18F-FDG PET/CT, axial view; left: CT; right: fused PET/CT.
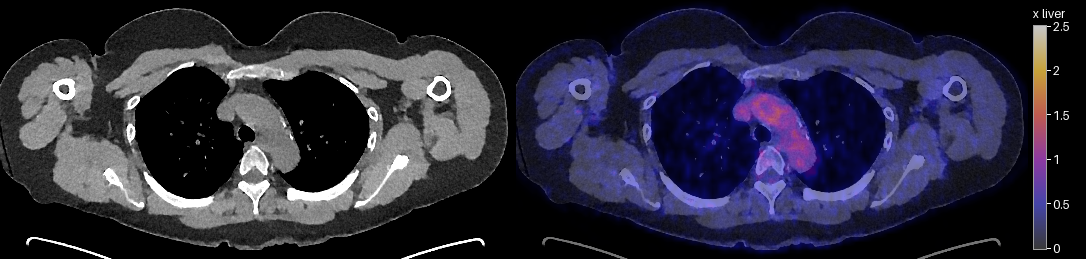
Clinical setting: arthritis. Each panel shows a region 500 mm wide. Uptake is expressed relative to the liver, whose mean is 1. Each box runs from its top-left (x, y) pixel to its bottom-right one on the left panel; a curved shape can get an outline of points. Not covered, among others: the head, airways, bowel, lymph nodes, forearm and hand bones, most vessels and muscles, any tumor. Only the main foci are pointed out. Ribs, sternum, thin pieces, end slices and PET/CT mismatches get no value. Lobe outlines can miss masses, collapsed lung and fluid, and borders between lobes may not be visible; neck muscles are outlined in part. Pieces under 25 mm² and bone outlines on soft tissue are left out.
Chest.
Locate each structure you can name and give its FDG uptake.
[{"structure": "lower lobe of the left lung", "location": "(282, 167) to (346, 192)", "uptake": "about 0.2 x liver"}, {"structure": "lower lobe of the right lung", "location": "outline (226, 178) (228, 178) (206, 197) (179, 197) (172, 192) (209, 187)"}, {"structure": "upper lobe of the left lung", "location": "(264, 70) to (369, 174)", "uptake": "about 0.2 x liver"}, {"structure": "upper lobe of the right lung", "location": "(135, 66) to (241, 191)", "uptake": "about 0.2 x liver"}, {"structure": "aorta", "location": "(236, 93) to (300, 172)", "uptake": "about 1.0 x liver"}, {"structure": "left paraspinal muscles", "location": "(260, 191) to (296, 215)", "uptake": "about 0.3 x liver"}, {"structure": "right paraspinal muscles", "location": "(217, 193) to (251, 217)", "uptake": "about 0.3 x liver"}, {"structure": "left humerus", "location": "(428, 75) to (450, 100)", "uptake": "about 0.3 x liver"}, {"structure": "right humerus", "location": "(52, 78) to (74, 99)", "uptake": "about 0.2 x liver"}, {"structure": "left scapula", "location": "outline (398, 156) (406, 156) (407, 163) (404, 168) (393, 172) (377, 194) (367, 203) (363, 206) (356, 206) (359, 201) (366, 201) (375, 194) (390, 171) (394, 159)"}, {"structure": "right scapula", "location": "(104, 169) to (143, 206)"}, {"structure": "sternum", "location": "(228, 65) to (282, 78)"}, {"structure": "vertebra", "location": "(240, 148) to (267, 173) and outline (241, 181) (252, 187) (263, 181) (270, 184) (260, 194) (256, 207) (257, 213) (254, 213) (252, 199) (238, 187) (238, 182)", "uptake": "about 0.6 x liver"}, {"structure": "right ribs", "location": "(169, 61) to (194, 73) and (127, 96) to (139, 107) and (126, 122) to (134, 141) and outline (143, 170) (164, 191) (178, 198) (207, 199) (216, 196) (217, 199) (203, 206) (183, 207) (169, 203) (147, 183)"}, {"structure": "left ribs", "location": "(338, 77) to (356, 90) and (368, 107) to (377, 120) and (368, 131) to (376, 147) and outline (357, 170) (359, 172) (353, 183) (330, 200) (289, 199) (285, 192) (285, 189) (291, 189) (320, 193) (340, 184)"}]